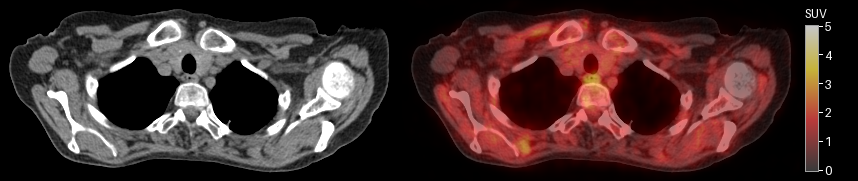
[18F]FDG PET/CT, transverse slice; CT on the left, PET fused with CT on the right.
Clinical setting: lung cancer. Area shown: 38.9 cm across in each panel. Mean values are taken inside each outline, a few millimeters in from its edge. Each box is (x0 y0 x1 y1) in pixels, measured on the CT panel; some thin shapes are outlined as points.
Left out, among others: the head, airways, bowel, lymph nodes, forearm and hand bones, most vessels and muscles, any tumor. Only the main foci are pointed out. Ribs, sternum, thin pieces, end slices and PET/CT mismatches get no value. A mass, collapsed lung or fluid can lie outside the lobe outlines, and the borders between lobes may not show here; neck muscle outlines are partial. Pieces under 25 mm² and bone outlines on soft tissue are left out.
Lower neck and top of the chest.
Anatomy and uptake:
- Left upper lobe: (211 64 276 132); SUVmean 0.4
- Right upper lobe: (99 59 176 129); SUVmean 0.5
- Left thyroid lobe: (192 47 211 74); SUVmean 2.0
- Right thyroid lobe: (170 45 191 69)
- Left deep back muscles: (194 130 221 150); SUVmean 0.9
- Right deep back muscles: (154 127 186 147); SUVmean 1.1
- Left clavicle: (200 29 236 51); SUVmean 1.8
- Right clavicle: (146 21 180 46); SUVmean 1.7
- Left humerus: (320 62 354 101); SUVmean 0.5
- Left scapula: outline 319,87 341,103 320,114 334,129 324,148 317,151 315,148 322,129 316,116 303,119 284,134 291,123 300,119 298,111 316,95; SUVmean 1.3
- Right scapula: outline 50,90 63,91 71,116 81,125 96,130 112,145 115,154 99,137 85,130 74,135 78,151 72,150 69,147 71,126 62,105 48,95
- Vertebrae (parts of two levels): (174 83 207 106) and (159 110 184 132) and (197 112 221 138); SUVmean 2.1
- Right ribs: (110 55 135 70) and (87 77 96 96) and (90 105 109 127) and (145 113 169 130)
- Left ribs: (242 61 266 78) and (279 91 289 109) and (209 106 230 133) and (268 121 284 135)